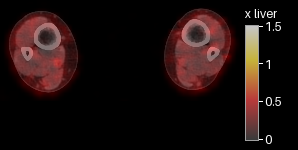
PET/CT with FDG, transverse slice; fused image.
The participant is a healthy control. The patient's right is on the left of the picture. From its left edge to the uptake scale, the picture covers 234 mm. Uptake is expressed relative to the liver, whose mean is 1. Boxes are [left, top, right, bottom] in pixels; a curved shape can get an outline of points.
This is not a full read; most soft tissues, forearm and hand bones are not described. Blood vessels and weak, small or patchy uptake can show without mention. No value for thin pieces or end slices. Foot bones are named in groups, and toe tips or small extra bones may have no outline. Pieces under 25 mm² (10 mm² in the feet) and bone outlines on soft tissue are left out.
Lower legs.
On this slice:
- Left fibula: [207, 46, 218, 60]
- Right fibula: [21, 47, 32, 60]
- Left tibia: [181, 19, 210, 46]; mean uptake 0.1 times the liver's
- Right tibia: [34, 22, 60, 50]; mean uptake 0.1 times the liver's